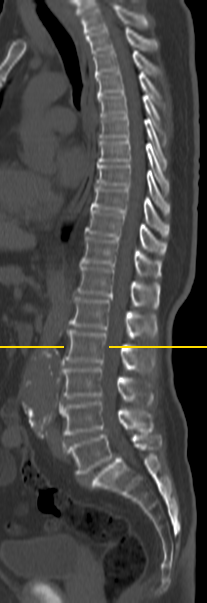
The yellow line on this side view shows where the following axial slice lies.
The slice is at L2.
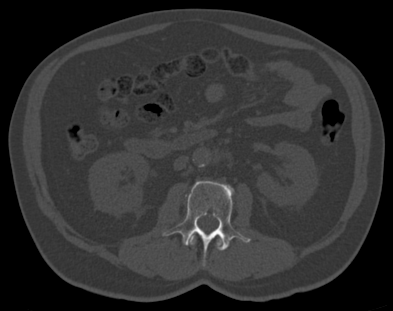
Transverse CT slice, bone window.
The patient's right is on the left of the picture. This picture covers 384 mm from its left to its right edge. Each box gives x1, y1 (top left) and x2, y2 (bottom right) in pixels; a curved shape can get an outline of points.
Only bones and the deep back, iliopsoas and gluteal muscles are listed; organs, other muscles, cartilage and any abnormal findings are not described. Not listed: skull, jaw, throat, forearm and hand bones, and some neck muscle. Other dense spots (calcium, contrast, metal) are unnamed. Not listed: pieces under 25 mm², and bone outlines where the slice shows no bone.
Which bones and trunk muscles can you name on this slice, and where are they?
[{"structure": "part of L1", "location": "x1=189 y1=236 x2=195 y2=243"}, {"structure": "L2 vertebra", "location": "outline 197,181 218,182 230,189 232,209 228,221 234,230 248,239 233,237 222,248 222,238 217,234 208,241 204,262 203,239 198,232 190,235 187,245 179,232 163,235 185,220 188,196"}, {"structure": "left deep back muscles", "location": "x1=211 y1=239 x2=290 y2=278"}, {"structure": "right deep back muscles", "location": "x1=123 y1=238 x2=199 y2=277"}, {"structure": "left psoas", "location": "x1=236 y1=184 x2=250 y2=226"}, {"structure": "right psoas", "location": "x1=160 y1=186 x2=182 y2=223"}]